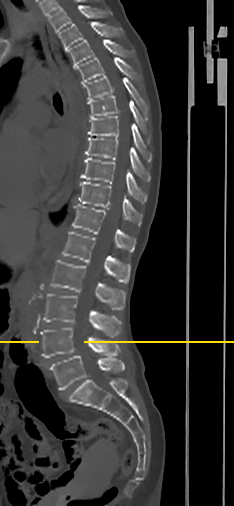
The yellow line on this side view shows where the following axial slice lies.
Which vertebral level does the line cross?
The line crosses the L4 vertebral body.
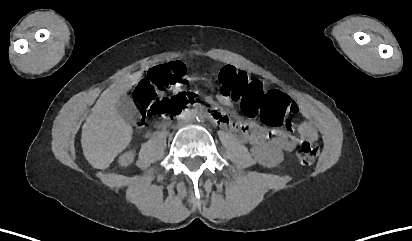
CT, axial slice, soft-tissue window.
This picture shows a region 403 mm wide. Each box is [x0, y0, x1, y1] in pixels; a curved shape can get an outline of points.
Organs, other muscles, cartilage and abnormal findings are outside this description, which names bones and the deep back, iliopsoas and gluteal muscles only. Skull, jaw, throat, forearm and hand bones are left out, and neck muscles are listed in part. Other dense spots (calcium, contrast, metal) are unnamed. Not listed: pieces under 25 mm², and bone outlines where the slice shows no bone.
[{"structure": "L4", "location": "[161, 126, 226, 197]"}, {"structure": "left paraspinal muscles", "location": "[202, 173, 261, 219]"}, {"structure": "right paraspinal muscles", "location": "[128, 175, 192, 220]"}, {"structure": "left psoas muscle", "location": "[219, 130, 252, 165]"}, {"structure": "right psoas muscle", "location": "[137, 130, 167, 165]"}]